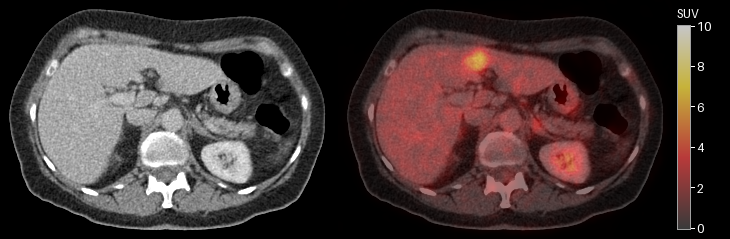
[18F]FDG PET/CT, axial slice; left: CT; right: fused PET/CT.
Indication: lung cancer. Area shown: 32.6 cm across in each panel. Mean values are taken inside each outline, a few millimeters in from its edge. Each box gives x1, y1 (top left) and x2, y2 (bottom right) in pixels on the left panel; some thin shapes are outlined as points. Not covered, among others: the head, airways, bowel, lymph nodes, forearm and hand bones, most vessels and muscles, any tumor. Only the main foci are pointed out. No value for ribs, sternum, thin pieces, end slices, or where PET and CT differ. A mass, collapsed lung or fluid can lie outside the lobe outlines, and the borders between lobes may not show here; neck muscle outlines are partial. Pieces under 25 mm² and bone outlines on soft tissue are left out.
Abdominal level.
| Structure | Location | Uptake |
|---|---|---|
| left adrenal | x1=190 y1=119 x2=213 y2=138 | - |
| left kidney | x1=200 y1=141 x2=252 y2=183 | mean SUV 2.8 |
| liver | x1=37 y1=44 x2=224 y2=183 | mean SUV 2.1 |
| pancreas | x1=202 y1=114 x2=255 y2=137 | mean SUV 1.5 |
| stomach with its contents | x1=210 y1=79 x2=239 y2=112 | mean SUV 1.9 |
| aorta | x1=160 y1=108 x2=183 y2=130 | mean SUV 1.9 |
| IVC | x1=127 y1=108 x2=153 y2=124 | mean SUV 1.8 |
| portal or splenic vein | x1=110 y1=91 x2=135 y2=106 and x1=204 y1=121 x2=219 y2=132 | - |
| left paraspinal muscles | x1=176 y1=182 x2=235 y2=212 | mean SUV 0.7 |
| right paraspinal muscles | x1=99 y1=187 x2=159 y2=214 | mean SUV 0.8 |
| vertebrae (parts of two levels) | x1=140 y1=131 x2=181 y2=155 and x1=144 y1=159 x2=176 y2=166 and x1=177 y1=171 x2=189 y2=189 and x1=147 y1=174 x2=155 y2=193 and x1=156 y1=181 x2=181 y2=207 | - |
| right ribs | x1=47 y1=61 x2=56 y2=73 and x1=31 y1=104 x2=35 y2=120 and x1=43 y1=156 x2=53 y2=169 and x1=82 y1=188 x2=96 y2=193 | - |
| left ribs | x1=302 y1=96 x2=306 y2=107 and x1=291 y1=145 x2=300 y2=161 and x1=239 y1=187 x2=255 y2=193 | - |
Increased uptake in or close to the left kidney lies at x1=218 y1=159 x2=223 y2=164 and x1=226 y1=153 x2=236 y2=171; highest among them: SUV up to 4.8 here.
Further areas of uptake in the abdomen or pelvis: x1=126 y1=50 x2=149 y2=71; SUV up to 6.5 here.